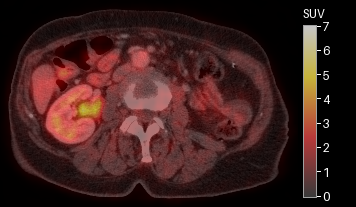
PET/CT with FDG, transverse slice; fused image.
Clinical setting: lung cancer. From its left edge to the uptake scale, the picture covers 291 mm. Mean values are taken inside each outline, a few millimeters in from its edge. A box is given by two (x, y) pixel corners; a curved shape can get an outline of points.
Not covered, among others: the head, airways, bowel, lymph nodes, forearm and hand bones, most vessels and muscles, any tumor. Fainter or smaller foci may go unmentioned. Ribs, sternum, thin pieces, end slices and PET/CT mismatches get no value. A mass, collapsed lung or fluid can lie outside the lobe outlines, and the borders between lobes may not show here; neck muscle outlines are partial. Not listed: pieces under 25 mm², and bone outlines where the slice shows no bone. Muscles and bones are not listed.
Abdominal level.
| Structure | Location | Uptake |
|---|---|---|
| right kidney | (46, 84)-(95, 143) | SUVmean 2.8 |
| liver | (32, 64)-(53, 112) | SUVmean 2.1 |
| aorta | (131, 51)-(148, 67) | SUVmean 2.0 |
| inferior vena cava | (113, 64)-(130, 80) | - |
Increased uptake in or close to the right kidney lies at (79, 102)-(99, 115); peak SUV 5.4 in this picture.